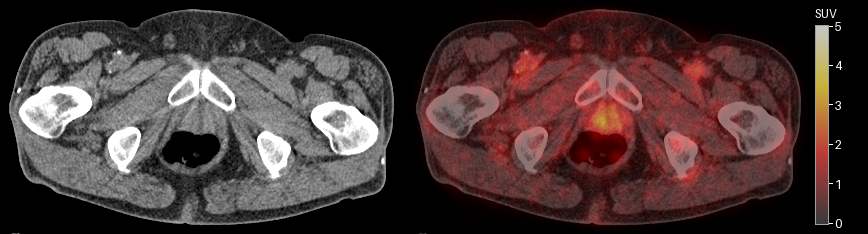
18F-FDG PET/CT, axial view; CT on the left, PET fused with CT on the right.
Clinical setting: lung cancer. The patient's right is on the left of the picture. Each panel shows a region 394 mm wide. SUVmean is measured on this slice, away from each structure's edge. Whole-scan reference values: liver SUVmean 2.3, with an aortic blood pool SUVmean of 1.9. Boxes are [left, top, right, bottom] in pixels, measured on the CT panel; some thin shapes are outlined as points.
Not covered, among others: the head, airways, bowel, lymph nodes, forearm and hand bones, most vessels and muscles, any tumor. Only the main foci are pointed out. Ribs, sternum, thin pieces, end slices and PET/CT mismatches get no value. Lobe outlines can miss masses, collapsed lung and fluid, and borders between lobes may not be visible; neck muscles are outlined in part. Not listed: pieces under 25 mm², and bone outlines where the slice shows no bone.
Pelvis.
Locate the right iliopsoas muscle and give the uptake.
At [74, 61, 100, 86]; mean SUV 0.7.
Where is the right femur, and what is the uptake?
At [19, 86, 91, 137]; mean SUV 0.4.
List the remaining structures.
Left iliopsoas muscle: [308, 79, 331, 100]; mean SUV 0.7
Left femur: [311, 101, 377, 154]; mean SUV 0.5
Right gluteus maximus: [23, 136, 171, 206]; mean SUV 0.6
Left ischium: [258, 132, 289, 177]; mean SUV 1.0
Right pubis: [167, 69, 198, 106]; mean SUV 1.2
Left gluteus maximus: [211, 158, 374, 212]; mean SUV 0.6
Right ischium: [107, 127, 140, 171]; mean SUV 0.6
Left pubis: [201, 69, 235, 111]; mean SUV 1.1